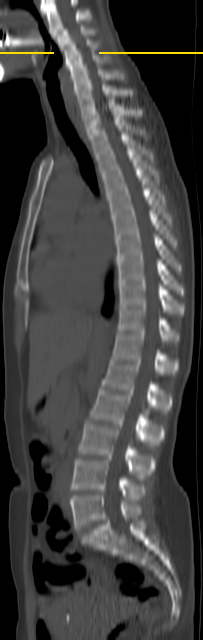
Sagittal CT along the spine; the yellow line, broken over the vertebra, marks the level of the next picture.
Level: C4.
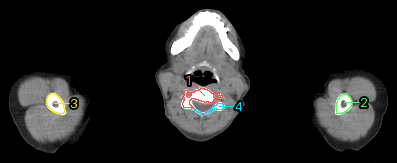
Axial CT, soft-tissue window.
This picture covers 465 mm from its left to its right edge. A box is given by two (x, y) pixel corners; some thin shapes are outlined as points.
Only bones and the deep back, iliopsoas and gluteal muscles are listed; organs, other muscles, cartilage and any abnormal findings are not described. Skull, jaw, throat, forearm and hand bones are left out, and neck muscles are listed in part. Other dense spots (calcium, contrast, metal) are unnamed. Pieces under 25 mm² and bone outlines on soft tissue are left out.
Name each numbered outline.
1: C4 vertebra
2: left humerus
3: right humerus
4: C5 vertebra